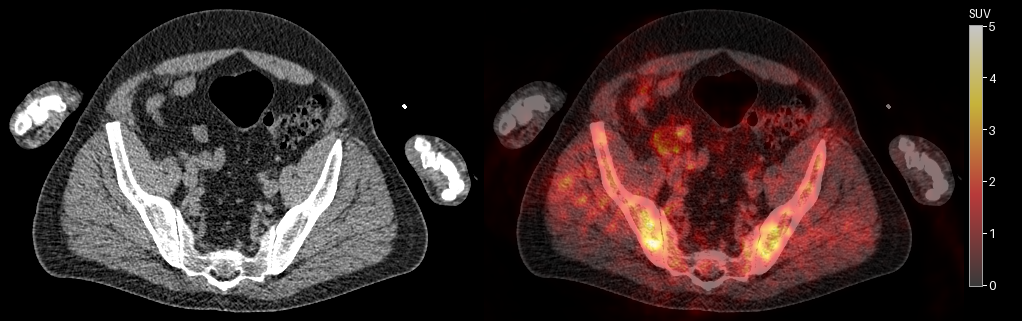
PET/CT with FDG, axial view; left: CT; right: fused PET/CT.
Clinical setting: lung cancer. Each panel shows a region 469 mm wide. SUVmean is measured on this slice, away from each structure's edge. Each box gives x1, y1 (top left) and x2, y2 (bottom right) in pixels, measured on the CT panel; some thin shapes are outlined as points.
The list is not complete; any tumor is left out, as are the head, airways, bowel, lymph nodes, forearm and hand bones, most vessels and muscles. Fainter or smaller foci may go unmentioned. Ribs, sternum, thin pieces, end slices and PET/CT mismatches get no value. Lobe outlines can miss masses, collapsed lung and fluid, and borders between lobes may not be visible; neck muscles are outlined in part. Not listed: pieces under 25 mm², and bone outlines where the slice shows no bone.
Pelvic level.
[{"structure": "left iliac artery", "location": "x1=260 y1=172 x2=267 y2=180"}, {"structure": "right iliac artery", "location": "x1=185 y1=164 x2=195 y2=171"}, {"structure": "left iliac vein", "location": "x1=263 y1=179 x2=278 y2=197"}, {"structure": "right iliac vein", "location": "x1=182 y1=172 x2=196 y2=188"}, {"structure": "left deep back muscles", "location": "x1=242 y1=283 x2=252 y2=291"}, {"structure": "left gluteus maximus", "location": "outline 379,232 387,233 389,245 375,262 316,280 287,294 273,295 268,291 273,284 316,256", "uptake": "SUVmean 0.8"}, {"structure": "right gluteus maximus", "location": "outline 66,216 108,230 149,260 170,267 178,276 179,285 160,285 142,275 80,254 66,239", "uptake": "SUVmean 0.5"}, {"structure": "left gluteus medius", "location": "outline 362,153 369,156 386,190 389,222 373,234 311,249 311,241 359,197", "uptake": "SUVmean 1.0"}, {"structure": "right gluteus medius", "location": "outline 86,146 93,149 102,194 126,218 148,233 147,242 131,239 113,226 80,219 66,211 66,187 77,155", "uptake": "SUVmean 1.4"}, {"structure": "left gluteus minimus", "location": "x1=322 y1=150 x2=361 y2=222", "uptake": "SUVmean 0.8"}, {"structure": "right gluteus minimus", "location": "outline 99,136 104,136 116,183 135,209 135,215 117,205 103,185 94,149", "uptake": "SUVmean 1.5"}, {"structure": "left iliopsoas", "location": "x1=277 y1=133 x2=335 y2=205", "uptake": "SUVmean 0.9"}, {"structure": "right iliopsoas", "location": "x1=125 y1=133 x2=178 y2=195", "uptake": "SUVmean 0.9"}, {"structure": "left ilium", "location": "outline 337,139 341,143 341,163 335,194 319,213 289,265 273,274 271,255 277,226 286,212 301,203 316,186", "uptake": "SUVmean 2.3"}, {"structure": "right ilium", "location": "outline 108,123 119,124 128,166 136,182 151,195 165,199 172,207 179,241 178,262 170,263 163,257 139,210 120,188 106,132", "uptake": "SUVmean 2.5"}, {"structure": "sacrum", "location": "outline 177,213 192,232 192,246 199,256 232,250 245,258 255,258 260,241 273,227 275,237 269,274 265,274 262,280 243,277 225,289 208,282 205,275 188,274 180,266", "uptake": "SUVmean 1.8"}]